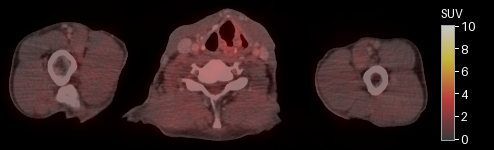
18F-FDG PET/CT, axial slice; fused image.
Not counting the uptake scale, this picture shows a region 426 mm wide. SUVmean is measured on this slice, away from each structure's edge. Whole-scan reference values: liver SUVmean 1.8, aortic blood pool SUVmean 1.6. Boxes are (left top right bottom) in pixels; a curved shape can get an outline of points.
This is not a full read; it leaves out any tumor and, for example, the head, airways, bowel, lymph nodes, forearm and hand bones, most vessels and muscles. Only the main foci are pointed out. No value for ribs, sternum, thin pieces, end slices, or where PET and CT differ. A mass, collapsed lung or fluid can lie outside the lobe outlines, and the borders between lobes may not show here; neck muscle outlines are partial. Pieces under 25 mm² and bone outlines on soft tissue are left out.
Lower neck.
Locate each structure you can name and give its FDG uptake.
[{"structure": "left deep back muscles (part)", "location": "(223 100 247 122)", "uptake": "SUVmean about 1.1"}, {"structure": "right deep back muscles (part)", "location": "(179 97 207 121)", "uptake": "SUVmean about 1.4"}, {"structure": "left humerus", "location": "(364 65 387 95)", "uptake": "SUVmean about 0.7"}, {"structure": "right humerus", "location": "(48 50 76 89)", "uptake": "SUVmean about 0.8"}, {"structure": "right scapula", "location": "(55 86 79 108)"}, {"structure": "cervical vertebrae (parts of two levels)", "location": "(191 60 241 82) and (225 77 245 90) and (182 79 209 95) and (230 83 245 88) and (214 109 219 127)", "uptake": "SUVmean about 1.8"}]